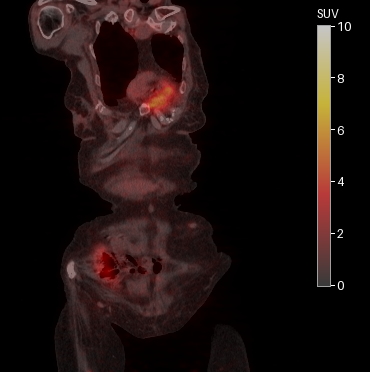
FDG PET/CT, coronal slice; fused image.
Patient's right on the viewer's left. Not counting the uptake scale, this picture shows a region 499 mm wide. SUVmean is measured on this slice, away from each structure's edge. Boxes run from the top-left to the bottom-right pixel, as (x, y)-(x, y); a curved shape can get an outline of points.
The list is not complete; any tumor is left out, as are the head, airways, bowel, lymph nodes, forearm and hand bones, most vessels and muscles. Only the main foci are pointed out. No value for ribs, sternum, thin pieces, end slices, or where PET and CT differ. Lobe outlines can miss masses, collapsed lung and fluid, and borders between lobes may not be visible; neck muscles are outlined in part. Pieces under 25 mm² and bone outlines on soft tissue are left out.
The plane lies in the front part of the trunk.
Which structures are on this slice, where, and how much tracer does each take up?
Liver: (115, 179)-(156, 192). Right middle lobe at (103, 81)-(126, 105). Left upper lobe, (152, 34)-(182, 79), SUVmean 0.5. The right upper lobe is at (94, 23)-(137, 92), SUVmean 0.5. Left thyroid lobe at (148, 0)-(155, 3). Right thyroid lobe: (130, 0)-(139, 3). Right atrium at (129, 83)-(138, 92). The right ventricle is at (154, 96)-(171, 109) and (168, 81)-(177, 98). Right ilium at (66, 261)-(74, 277). The left clavicle is at (155, 6)-(178, 21), SUVmean 1.2. Right clavicle: (124, 9)-(132, 22) and (76, 0)-(95, 5). Right humerus (37, 4)-(63, 38): SUVmean 0.4. Right scapula: (38, 0)-(51, 6) and (66, 3)-(72, 11). Sternum at (146, 17)-(160, 30) and (140, 104)-(148, 113) and (136, 19)-(138, 22). Right ribs at (105, 11)-(117, 24) and (96, 21)-(99, 33) and (90, 44)-(95, 58) and (96, 76)-(99, 85) and (96, 101)-(102, 107). Left ribs: (172, 22)-(174, 25) and (177, 35)-(182, 42) and (180, 81)-(184, 92).